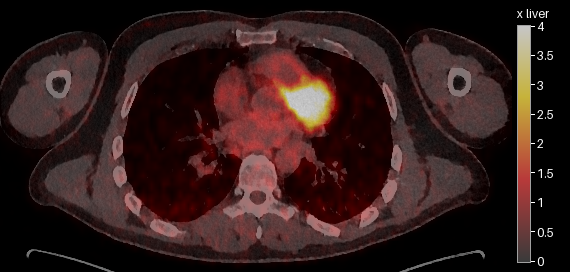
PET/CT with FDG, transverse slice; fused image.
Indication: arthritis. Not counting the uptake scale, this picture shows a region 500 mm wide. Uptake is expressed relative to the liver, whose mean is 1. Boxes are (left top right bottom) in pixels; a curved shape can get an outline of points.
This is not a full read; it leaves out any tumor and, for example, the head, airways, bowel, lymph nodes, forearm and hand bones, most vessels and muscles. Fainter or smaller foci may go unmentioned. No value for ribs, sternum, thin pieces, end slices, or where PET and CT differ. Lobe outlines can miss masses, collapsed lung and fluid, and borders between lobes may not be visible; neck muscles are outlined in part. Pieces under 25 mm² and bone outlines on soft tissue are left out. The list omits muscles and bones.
The slice passes through the chest.
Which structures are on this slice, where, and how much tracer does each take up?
| Structure | Location | Uptake |
|---|---|---|
| left lower lobe | (284 149 386 223) | mean uptake 0.5 times the liver's |
| right lower lobe | (124 144 240 221) | mean uptake 0.4 times the liver's |
| right middle lobe | (123 49 243 163) | mean uptake 0.2 times the liver's |
| left upper lobe | (302 47 392 177) | mean uptake 0.3 times the liver's |
| myocardium | (281 73 334 126) | mean uptake 2.6 times the liver's |
| left atrium | (229 113 297 147) | mean uptake 0.9 times the liver's |
| right atrium | (214 71 247 115) | mean uptake 0.9 times the liver's |
| left ventricle | (280 91 299 112) and (301 94 316 106) | - |
| right ventricle | (251 50 308 86) | mean uptake 0.9 times the liver's |
| aorta | (252 87 275 115) and (275 147 300 172) | mean uptake 0.8 times the liver's |